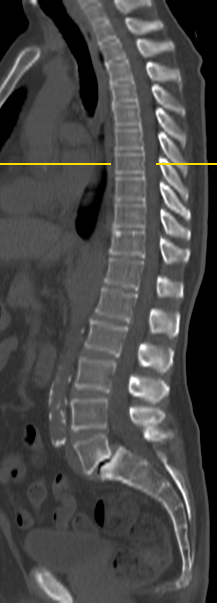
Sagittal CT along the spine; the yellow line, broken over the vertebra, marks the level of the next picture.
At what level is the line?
The line crosses the T8 vertebral body.
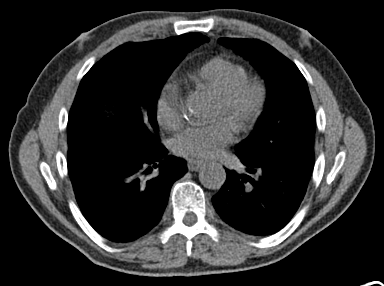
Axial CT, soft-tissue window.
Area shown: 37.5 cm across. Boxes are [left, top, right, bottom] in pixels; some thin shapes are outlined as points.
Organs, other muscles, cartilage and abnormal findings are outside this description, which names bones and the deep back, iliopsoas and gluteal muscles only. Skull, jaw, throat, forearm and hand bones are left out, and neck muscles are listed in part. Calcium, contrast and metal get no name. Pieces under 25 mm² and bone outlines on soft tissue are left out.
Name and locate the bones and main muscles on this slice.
The part of T7 is at [186, 241, 192, 254]. The T8 vertebra is at [159, 182, 219, 242]. The left rib 5 is at [296, 61, 312, 83]. The left rib 6 is at [317, 109, 324, 131]. Left rib 7 at [313, 155, 322, 188]. The left rib 8 is at outline 302,210 304,211 298,225 281,242 270,246 251,245 284,229. Right rib 5 at [77, 58, 93, 78]. Right rib 6: [59, 109, 67, 131]. Right rib 7: [57, 152, 67, 178]. Right rib 8: outline 71,204 78,209 79,214 93,231 101,236 106,246 121,251 108,251 94,242 77,222 76,216 72,214. Sternum: [174, 19, 211, 34]. The left scapula is at [327, 152, 344, 182]. Right scapula at [41, 163, 55, 188]. Left paraspinal muscles at [194, 236, 241, 258]. Right paraspinal muscles: [143, 236, 184, 260].